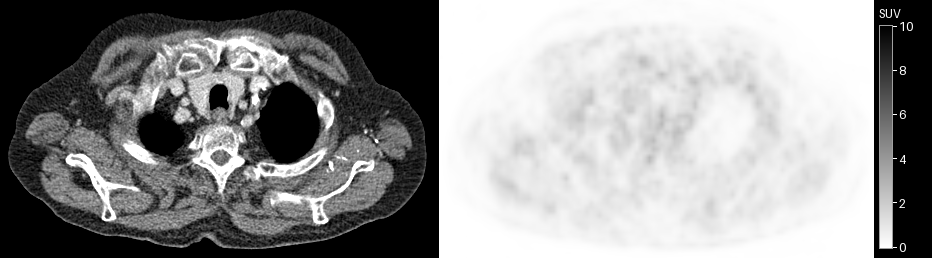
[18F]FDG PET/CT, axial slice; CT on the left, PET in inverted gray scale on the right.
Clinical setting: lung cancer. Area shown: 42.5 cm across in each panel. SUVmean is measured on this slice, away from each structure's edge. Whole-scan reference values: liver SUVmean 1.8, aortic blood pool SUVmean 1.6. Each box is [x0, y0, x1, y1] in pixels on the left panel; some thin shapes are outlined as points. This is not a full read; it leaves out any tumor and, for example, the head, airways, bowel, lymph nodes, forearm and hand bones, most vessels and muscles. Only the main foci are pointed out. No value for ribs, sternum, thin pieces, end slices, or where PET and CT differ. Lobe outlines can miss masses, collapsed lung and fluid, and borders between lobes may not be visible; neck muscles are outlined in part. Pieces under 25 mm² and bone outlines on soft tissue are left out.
Level of the thoracic inlet.
Anatomy and uptake:
Upper lobe of the left lung: [259, 84, 315, 160]; mean SUV 0.3, well below the liver
Upper lobe of the right lung: [142, 116, 178, 152]
Left lobe of the thyroid: [213, 72, 244, 104]; mean SUV 1.2, below the liver
Right lobe of the thyroid: [189, 73, 212, 116]; mean SUV 1.3, below the liver
Left paraspinal muscles: [228, 172, 258, 203]; mean SUV 0.7
Right paraspinal muscles: [182, 169, 214, 203]; mean SUV 1.0
Left clavicle: [231, 52, 259, 71]; mean SUV 1.3
Right clavicle: [177, 53, 201, 74]; mean SUV 1.4
Left scapula: outline 359,160 371,161 372,169 358,171 342,191 328,198 323,204 327,220 315,222 306,196 314,198 338,189 and [281, 193, 301, 203]; mean SUV 0.9
Right scapula: outline 71,153 87,156 107,181 139,190 118,187 109,192 109,204 115,215 113,219 102,218 103,204 89,175 80,166 66,161; mean SUV 0.9
Sternum: [193, 38, 251, 58]
Vertebrae (parts of two levels): [191, 127, 243, 194] and [245, 167, 258, 177]; mean SUV 1.5
Right ribs: [134, 54, 167, 118] and [189, 139, 199, 148] and [124, 144, 155, 163]
Left ribs: [275, 65, 288, 83] and [318, 101, 332, 128] and outline 321,150 324,152 317,163 292,176 264,175 257,169 259,163 289,166